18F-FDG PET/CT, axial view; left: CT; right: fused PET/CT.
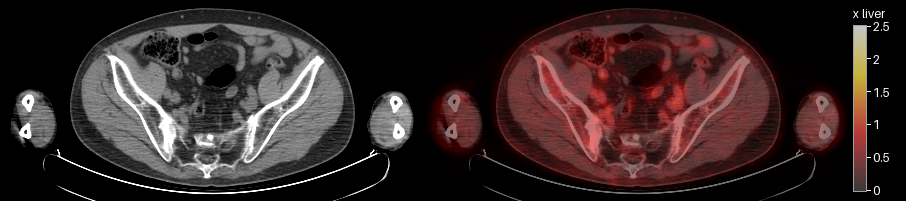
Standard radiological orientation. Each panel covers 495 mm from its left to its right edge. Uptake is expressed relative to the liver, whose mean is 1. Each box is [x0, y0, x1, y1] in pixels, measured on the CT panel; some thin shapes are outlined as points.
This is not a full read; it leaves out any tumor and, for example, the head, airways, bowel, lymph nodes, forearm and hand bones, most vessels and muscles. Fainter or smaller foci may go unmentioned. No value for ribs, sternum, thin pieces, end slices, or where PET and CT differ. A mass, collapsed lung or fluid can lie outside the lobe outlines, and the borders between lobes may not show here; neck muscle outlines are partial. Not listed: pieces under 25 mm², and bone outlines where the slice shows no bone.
Pelvis.
Left iliac artery: [247, 86, 255, 95]. Right iliac artery at [164, 89, 170, 98]. Left iliac vein at [243, 96, 256, 110]. Right iliac vein: [170, 93, 179, 103]. Left deep back muscles: [216, 169, 230, 176]. The right deep back muscles are at [179, 166, 200, 176]. Left gluteus maximus, outline 309,133 318,134 318,139 301,155 281,160 254,173 244,173 246,167 278,143, mean uptake 0.3 times the liver's. The right gluteus maximus is at outline 100,127 111,128 135,139 165,161 174,170 174,174 160,171 127,154 113,144 101,132, mean uptake 0.4 times the liver's. Left gluteus medius outline 330,77 336,80 340,91 339,107 333,120 327,125 294,132 274,140 279,130 322,95: mean uptake 0.4 times the liver's. Right gluteus medius, outline 94,67 104,96 144,131 144,138 120,128 99,126 91,120 84,105 83,81 86,73, mean uptake 0.4 times the liver's. Left gluteus minimus outline 320,67 327,69 329,77 318,98 301,113 284,120 287,114 305,100: mean uptake 0.3 times the liver's. Right gluteus minimus outline 102,60 107,64 113,86 135,112 136,118 120,109 105,92 98,73 98,65: mean uptake 0.4 times the liver's. The left iliopsoas is at outline 306,57 310,58 309,63 282,94 268,102 261,98 258,84 267,72 276,71 284,80, mean uptake 0.4 times the liver's. Right iliopsoas, [117, 51, 165, 98], mean uptake 0.4 times the liver's. Left ilium, outline 317,56 322,63 304,101 281,119 258,154 246,162 244,160 248,151 252,118 284,95, mean uptake 0.5 times the liver's. The right ilium is at outline 108,53 125,65 136,85 165,113 169,153 165,158 152,142 139,114 118,93, mean uptake 0.6 times the liver's. Sacrum, [167, 117, 252, 177], mean uptake 0.3 times the liver's.